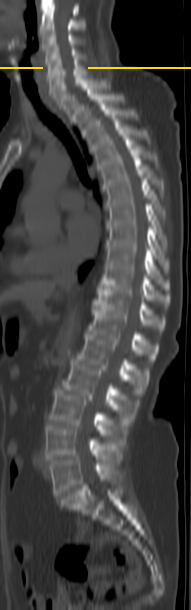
Sagittal CT along the spine; the yellow line, broken over the vertebra, marks the level of the next picture.
The slice is at C5.
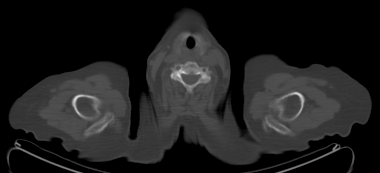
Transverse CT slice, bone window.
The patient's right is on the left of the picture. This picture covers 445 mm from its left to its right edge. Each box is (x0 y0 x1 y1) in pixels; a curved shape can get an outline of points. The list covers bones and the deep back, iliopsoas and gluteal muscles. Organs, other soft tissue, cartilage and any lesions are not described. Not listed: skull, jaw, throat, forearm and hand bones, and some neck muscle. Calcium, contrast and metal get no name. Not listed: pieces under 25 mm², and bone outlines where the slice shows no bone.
| Structure | Location |
|---|---|
| C5 vertebra | (170 61 210 92) |
| left humerus | (271 91 304 120) |
| right humerus | (72 94 100 119) |
| left scapula | (266 114 290 133) |
| right scapula | (86 113 112 135) |